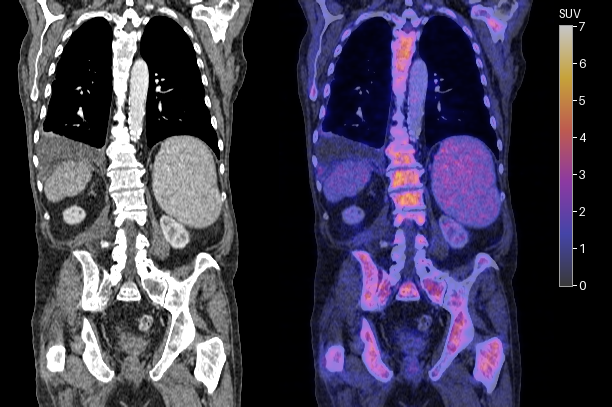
18F-FDG PET/CT, coronal slice; CT on the left, PET fused with CT on the right.
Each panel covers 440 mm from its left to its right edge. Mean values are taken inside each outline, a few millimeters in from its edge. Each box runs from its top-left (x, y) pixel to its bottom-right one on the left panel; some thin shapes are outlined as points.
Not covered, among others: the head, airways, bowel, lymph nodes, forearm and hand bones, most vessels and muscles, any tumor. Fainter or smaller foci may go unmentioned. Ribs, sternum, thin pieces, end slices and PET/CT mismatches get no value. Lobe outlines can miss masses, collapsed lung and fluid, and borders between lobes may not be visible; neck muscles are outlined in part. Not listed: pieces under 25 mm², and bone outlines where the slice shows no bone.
The plane lies in the back part of the trunk.
Structures:
Right adrenal gland: (90, 189) to (94, 194)
Left kidney: (159, 214) to (188, 247); SUVmean 1.8
Right kidney: (62, 204) to (84, 224); SUVmean 1.5
Liver: (44, 161) to (90, 202)
Left lower lobe: (140, 51) to (219, 157)
Right lower lobe: (43, 64) to (111, 147)
Left upper lobe: (140, 17) to (198, 74); SUVmean 0.3
Right upper lobe: (56, 17) to (111, 80); SUVmean 0.3
Spleen: (152, 137) to (219, 226)
Aorta: (128, 60) to (148, 142); SUVmean 1.5
Left deep back muscles: (134, 0) to (150, 12); SUVmean 0.8
Right deep back muscles: (107, 0) to (125, 14); SUVmean 0.8
Right gluteus maximus: (60, 394) to (69, 406) and (42, 308) to (49, 323)
Left gluteus medius: (199, 268) to (226, 331); SUVmean 0.7
Right gluteus medius: (48, 257) to (81, 338); SUVmean 0.8
Left gluteus minimus: outline (194, 285) (198, 285) (196, 298) (198, 316) (206, 324) (209, 330) (208, 333) (202, 331) (195, 322) (188, 307) (188, 298); SUVmean 0.8
Left psoas: outline (146, 191) (149, 195) (153, 217) (167, 244) (167, 254) (162, 258) (156, 254) (152, 245) (152, 231) (149, 224) (150, 204) (146, 200); SUVmean 0.9
Left iliacus: (173, 268) to (188, 277)
Right psoas: (95, 193) to (108, 237)
Left ilium, acetabulum and ischium: outline (199, 253) (208, 253) (219, 266) (219, 269) (214, 265) (207, 267) (198, 274) (192, 283) (187, 298) (187, 310) (194, 328) (193, 337) (183, 350) (180, 350) (173, 358) (161, 376) (157, 380) (152, 380) (149, 371) (159, 361) (164, 352) (171, 321) (173, 320) (173, 315) (164, 307) (166, 293) (168, 292) (166, 274) (175, 281) (184, 281) (193, 273); SUVmean 2.3
Right hip bone: (81, 319) to (113, 382); SUVmean 2.7
Right ilium: (73, 249) to (97, 310); SUVmean 2.8
Sacrum: (140, 268) to (167, 305) and (96, 270) to (120, 305) and (117, 283) to (139, 299); SUVmean 2.6
Left clavicle: (190, 0) to (203, 3)
Left femur: (194, 336) to (225, 393) and (190, 338) to (193, 344); SUVmean 2.6
Right femur: (46, 345) to (64, 372); SUVmean 2.3
Left humerus: (215, 0) to (237, 23); SUVmean 0.6
Left scapula: (192, 2) to (226, 42); SUVmean 2.0
Right scapula: outline (37, 0) (45, 0) (45, 5) (51, 14) (61, 15) (61, 18) (49, 23) (42, 36) (40, 53) (36, 60) (35, 83) (37, 97) (33, 100) (30, 94) (35, 78) (35, 60) (40, 50) (41, 36) (46, 23) (43, 9); SUVmean 1.2
Vertebrae (parts of 16 levels): (126, 0) to (132, 5) and (146, 4) to (151, 10) and (123, 9) to (137, 18) and (112, 13) to (125, 27) and (132, 19) to (141, 25) and (116, 32) to (136, 50) and (113, 47) to (134, 63) and (113, 60) to (130, 76) and (113, 75) to (126, 89) and (114, 90) to (125, 100) and (112, 116) to (125, 132) and (114, 116) to (116, 119) and (109, 133) to (129, 149) and (109, 148) to (140, 168) and (109, 169) to (143, 190) and (112, 189) to (145, 213) and (114, 212) to (146, 226) and (114, 229) to (125, 256) and (136, 234) to (148, 248) and (101, 240) to (108, 247) and (112, 248) to (125, 271) and (136, 249) to (153, 269); SUVmean 3.5
Right ribs: (77, 11) to (111, 23) and (114, 28) to (117, 37) and (62, 30) to (70, 40) and (55, 45) to (61, 57) and (48, 64) to (54, 74) and (45, 84) to (49, 97) and (40, 107) to (45, 119) and (34, 131) to (37, 142) and (34, 156) to (37, 166) and (37, 180) to (41, 190) and (45, 214) to (47, 218)
Left ribs: (159, 8) to (176, 18) and (143, 19) to (147, 23) and (184, 26) to (192, 37) and (138, 32) to (140, 38) and (194, 43) to (200, 53) and (197, 60) to (202, 68) and (201, 75) to (206, 85) and (204, 96) to (210, 106) and (211, 116) to (215, 128) and (218, 141) to (222, 149) and (220, 163) to (223, 172) and (221, 191) to (225, 200)